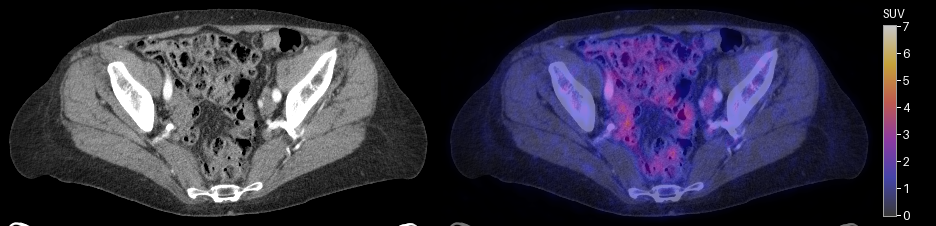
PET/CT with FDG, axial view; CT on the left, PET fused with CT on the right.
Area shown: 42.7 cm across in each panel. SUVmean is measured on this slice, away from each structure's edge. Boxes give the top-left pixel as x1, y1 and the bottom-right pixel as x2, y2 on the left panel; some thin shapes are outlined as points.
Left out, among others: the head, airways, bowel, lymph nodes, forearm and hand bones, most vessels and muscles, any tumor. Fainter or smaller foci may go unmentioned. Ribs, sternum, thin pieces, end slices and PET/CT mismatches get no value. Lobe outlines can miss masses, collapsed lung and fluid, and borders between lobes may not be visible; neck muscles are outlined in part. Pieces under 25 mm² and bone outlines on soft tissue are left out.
The slice passes through the pelvis.
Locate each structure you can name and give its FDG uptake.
Outlined structures:
- Left external iliac artery: x1=272 y1=88 x2=280 y2=101
- Right external iliac artery: x1=163 y1=74 x2=171 y2=98
- Left external iliac vein: x1=264 y1=97 x2=276 y2=112
- Right external iliac vein: x1=169 y1=93 x2=179 y2=107
- Left gluteus maximus: outline 352,125 360,125 364,130 364,138 353,149 306,170 287,183 268,186 269,179 303,145; mean SUV 0.7
- Right gluteus maximus: outline 69,124 119,137 157,157 182,185 187,200 172,195 150,176 78,146 67,129; mean SUV 0.7
- Left gluteus medius: x1=305 y1=54 x2=374 y2=136; mean SUV 0.8
- Right gluteus medius: outline 72,68 82,71 94,98 134,138 122,130 95,129 67,116 64,80; mean SUV 0.8
- Left gluteus minimus: outline 348,50 354,51 356,58 344,83 322,106 314,107 334,78 338,57; mean SUV 0.8
- Right gluteus minimus: outline 91,62 102,68 106,83 133,124 120,118 101,98 87,70 87,64; mean SUV 0.9
- Left iliopsoas muscle: x1=277 y1=39 x2=333 y2=87; mean SUV 1.1
- Right iliopsoas muscle: x1=101 y1=47 x2=160 y2=93; mean SUV 1.0
- Left iliac bone: x1=284 y1=50 x2=336 y2=136; mean SUV 1.5
- Right iliac bone: x1=107 y1=62 x2=153 y2=130; mean SUV 1.5
- Sacrum: x1=188 y1=182 x2=262 y2=201; mean SUV 1.2